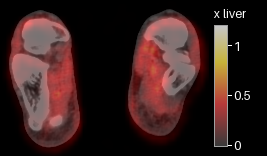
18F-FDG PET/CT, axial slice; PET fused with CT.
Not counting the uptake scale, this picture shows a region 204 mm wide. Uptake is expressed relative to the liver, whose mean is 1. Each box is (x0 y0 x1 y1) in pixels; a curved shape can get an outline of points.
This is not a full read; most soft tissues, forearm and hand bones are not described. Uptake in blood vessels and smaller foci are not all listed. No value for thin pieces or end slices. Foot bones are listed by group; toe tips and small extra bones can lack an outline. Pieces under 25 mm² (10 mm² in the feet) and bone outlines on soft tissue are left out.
The slice passes through the ankles or feet.
Left tarsal bones, (144 18 194 95), about 0.1 x liver. Right tarsal bones (12 19 67 130): about 0.1 x liver.